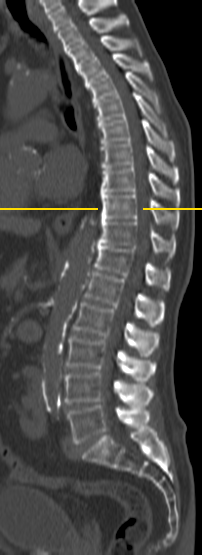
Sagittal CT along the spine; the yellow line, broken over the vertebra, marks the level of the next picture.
The line crosses the T10 vertebral body.
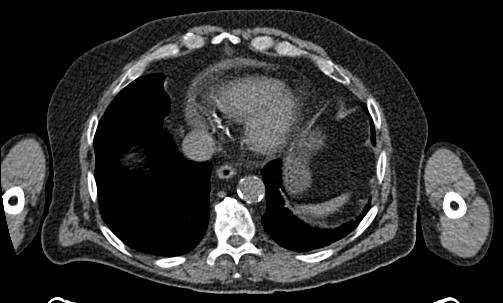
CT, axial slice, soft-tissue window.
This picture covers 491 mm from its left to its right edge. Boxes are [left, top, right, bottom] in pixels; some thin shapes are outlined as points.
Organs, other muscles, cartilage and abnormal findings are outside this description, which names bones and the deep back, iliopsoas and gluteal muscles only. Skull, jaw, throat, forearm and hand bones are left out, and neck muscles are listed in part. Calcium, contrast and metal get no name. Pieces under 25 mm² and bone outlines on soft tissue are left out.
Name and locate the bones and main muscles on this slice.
Labeled structures:
- T10: [208, 202, 260, 264]
- Left rib 6: [324, 64, 348, 83]
- Left rib 7: [368, 99, 379, 127]
- Left rib 8: [377, 153, 385, 183]
- Left rib 9: [351, 207, 376, 240]
- Left rib 10: [297, 250, 331, 261]
- Right rib 6: [114, 70, 134, 92]
- Right rib 7: [87, 116, 97, 143]
- Right rib 8: [87, 173, 96, 201]
- Right rib 9: [101, 227, 130, 255]
- Right rib 10: [157, 257, 184, 266]
- Left humerus: [443, 192, 465, 218]
- Right humerus: [3, 187, 24, 214]
- Left paraspinal muscles: [241, 255, 297, 278]
- Right paraspinal muscles: [184, 258, 231, 280]